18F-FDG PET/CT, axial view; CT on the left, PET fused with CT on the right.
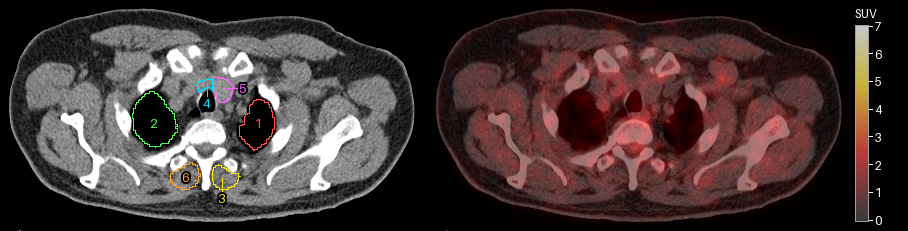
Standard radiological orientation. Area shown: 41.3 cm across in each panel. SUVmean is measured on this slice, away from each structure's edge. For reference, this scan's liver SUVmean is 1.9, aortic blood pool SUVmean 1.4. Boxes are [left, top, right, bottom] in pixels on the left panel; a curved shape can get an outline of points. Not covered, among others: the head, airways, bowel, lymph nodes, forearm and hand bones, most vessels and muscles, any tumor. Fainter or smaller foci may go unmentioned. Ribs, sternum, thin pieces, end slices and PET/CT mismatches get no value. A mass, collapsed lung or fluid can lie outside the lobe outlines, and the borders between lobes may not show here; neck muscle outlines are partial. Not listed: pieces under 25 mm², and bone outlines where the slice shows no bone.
Level of the thoracic inlet.
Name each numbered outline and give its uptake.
1: left upper lobe, SUVmean 0.6, well below the liver
2: right upper lobe, SUVmean 0.7, well below the liver
3: left deep back muscles, SUVmean 0.8
4: right thyroid lobe
5: left thyroid lobe, SUVmean 1.0, below the liver
6: right deep back muscles, SUVmean 0.8
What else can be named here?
Left clavicle: [223, 52, 255, 76]; SUVmean 1.3
Right clavicle: [167, 49, 193, 72]; SUVmean 1.0
Left scapula: outline 347,116 357,120 361,133 344,141 334,159 323,169 322,177 328,187 312,189 310,182 318,162 309,150 320,136 and [268, 168, 278, 182]; SUVmean 1.4
Right scapula: outline 65,113 69,115 74,113 80,114 83,119 84,139 92,150 101,157 115,156 119,158 134,172 138,182 136,182 120,162 111,157 100,166 98,179 93,187 83,184 80,179 92,171 92,158 81,146 75,128 61,119 61,116; SUVmean 1.1
Vertebrae (parts of two levels): [187, 119, 224, 143] and [185, 147, 195, 153] and [213, 148, 224, 155] and outline 224,153 212,162 208,173 209,186 202,189 202,170 192,154 201,159 209,159 215,154 and [170, 156, 184, 169] and [224, 159, 237, 170]; SUVmean 1.5
Right ribs: [138, 64, 161, 93] and [116, 110, 131, 136] and outline 184,136 187,141 185,147 174,153 163,166 147,161 150,157 157,156 177,146
Left ribs: [259, 85, 278, 110] and [272, 127, 291, 150]